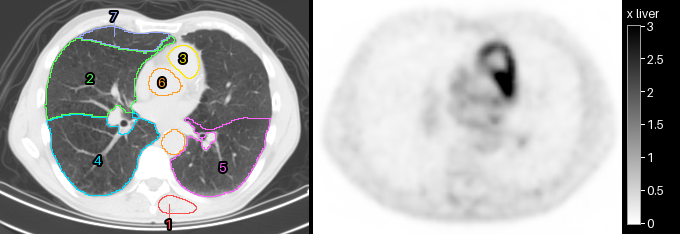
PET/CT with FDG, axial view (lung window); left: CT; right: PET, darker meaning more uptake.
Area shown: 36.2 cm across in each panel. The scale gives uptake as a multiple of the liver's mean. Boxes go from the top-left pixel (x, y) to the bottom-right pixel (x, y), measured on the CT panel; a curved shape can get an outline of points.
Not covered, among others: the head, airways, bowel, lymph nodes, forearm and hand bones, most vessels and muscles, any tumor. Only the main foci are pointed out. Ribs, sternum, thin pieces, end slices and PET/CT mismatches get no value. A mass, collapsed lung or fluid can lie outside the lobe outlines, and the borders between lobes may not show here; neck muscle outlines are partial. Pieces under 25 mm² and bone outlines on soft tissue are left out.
Thoracic level.
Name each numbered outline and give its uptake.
1: left deep back muscles, mean uptake 0.5 times the liver's
2: right middle lobe, mean uptake 0.2 times the liver's
3: right ventricle, mean uptake 1.4 times the liver's
4: right lower lobe, mean uptake 0.2 times the liver's
5: left lower lobe, mean uptake 0.3 times the liver's
6: aorta, mean uptake 0.7 times the liver's
7: right upper lobe
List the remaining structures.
Left upper lobe: (181, 29) to (271, 128); mean uptake 0.2 times the liver's
Left atrium: (142, 97) to (189, 123); mean uptake 0.8 times the liver's
Right atrium: (134, 63) to (150, 91)
Right deep back muscles: (115, 194) to (148, 213); mean uptake 0.5 times the liver's
Right scapula: (23, 139) to (38, 156)
Sternum: (140, 21) to (179, 31)
Vertebrae (parts of three levels): (138, 148) to (168, 178) and (140, 183) to (146, 188) and (160, 183) to (167, 189) and (137, 188) to (168, 204) and (150, 206) to (155, 212)
Right ribs: (45, 49) to (56, 68) and (37, 89) to (44, 106) and (42, 125) to (49, 144) and (53, 165) to (77, 196)
Left ribs: (263, 56) to (274, 76) and (272, 94) to (279, 110) and (267, 126) to (275, 144) and (245, 161) to (263, 188) and (168, 175) to (197, 198)